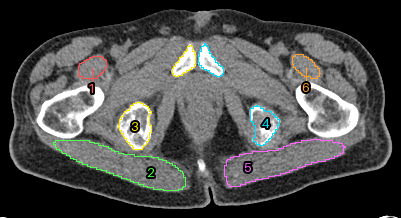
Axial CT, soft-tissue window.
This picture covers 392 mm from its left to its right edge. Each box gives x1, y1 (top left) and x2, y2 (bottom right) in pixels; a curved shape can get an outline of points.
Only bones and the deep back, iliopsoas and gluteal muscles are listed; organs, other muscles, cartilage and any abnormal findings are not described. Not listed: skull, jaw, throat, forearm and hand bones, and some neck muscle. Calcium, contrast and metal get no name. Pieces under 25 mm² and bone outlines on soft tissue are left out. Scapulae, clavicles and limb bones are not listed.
The slice passes through the pelvis.
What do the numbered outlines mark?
1: right iliopsoas
2: right gluteus maximus
3: right hip bone
4: left hip bone
5: left gluteus maximus
6: left iliopsoas
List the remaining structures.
Coccyx or lowest sacrum: x1=198 y1=160 x2=205 y2=172